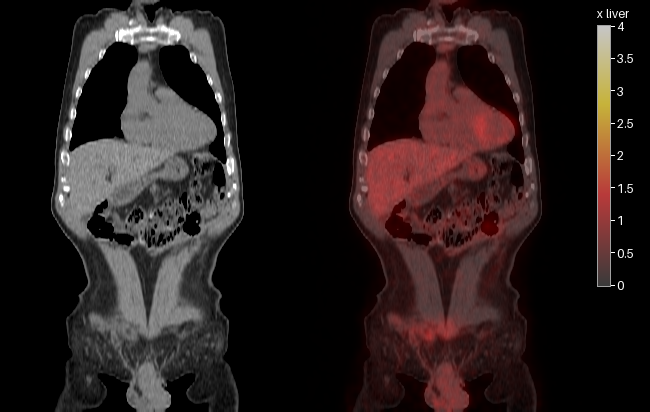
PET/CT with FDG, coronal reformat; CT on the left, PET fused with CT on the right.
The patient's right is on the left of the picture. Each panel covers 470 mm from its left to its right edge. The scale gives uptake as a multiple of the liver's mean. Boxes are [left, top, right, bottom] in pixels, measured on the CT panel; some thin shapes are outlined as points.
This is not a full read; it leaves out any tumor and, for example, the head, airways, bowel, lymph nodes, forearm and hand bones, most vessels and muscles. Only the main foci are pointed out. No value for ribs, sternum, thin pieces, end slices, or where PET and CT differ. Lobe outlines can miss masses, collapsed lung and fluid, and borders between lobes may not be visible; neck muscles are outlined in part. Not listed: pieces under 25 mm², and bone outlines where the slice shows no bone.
The plane lies in the front part of the trunk.
Structures:
- Gallbladder: [81, 212, 90, 221]
- Liver: [68, 140, 171, 221]; mean uptake on this slice 1.0 times the whole liver's mean
- Right middle lobe: [70, 103, 124, 149]; mean uptake 0.2 times the liver's
- Left upper lobe: [160, 47, 220, 118] and [209, 128, 225, 161]; mean uptake 0.2 times the liver's
- Right upper lobe: [78, 44, 136, 102]; mean uptake 0.2 times the liver's
- Pancreas: [151, 184, 157, 193]
- Stomach: outline 170,156 180,156 186,162 187,174 181,180 164,180 163,177 158,177 157,180 153,180 152,183 144,186 141,193 138,193 130,202 115,202 115,190 120,184 130,184 131,181 136,181 137,178 140,178 141,175 146,175 147,172 159,172 163,168 166,159 169,159; mean uptake 0.7 times the liver's
- Myocardium: [173, 109, 215, 146]; mean uptake 1.2 times the liver's
- Right atrium: [120, 103, 146, 143]; mean uptake 0.7 times the liver's
- Left ventricle: [185, 119, 210, 139]; mean uptake 0.8 times the liver's
- Right ventricle: [144, 97, 191, 149]; mean uptake 0.7 times the liver's
- Aorta: [128, 62, 154, 111]; mean uptake 0.7 times the liver's
- Pulmonary artery: [155, 87, 173, 99]
- Sternum: [131, 25, 169, 43]
- Right ribs: [99, 50, 105, 58] and [85, 69, 89, 77] and [76, 87, 80, 96] and [71, 109, 75, 118] and [65, 131, 71, 139] and [61, 153, 69, 164]
- Left ribs: [190, 53, 195, 61] and [207, 75, 211, 83] and [215, 94, 220, 102] and [221, 115, 224, 124] and [224, 134, 229, 146] and [227, 159, 233, 171]